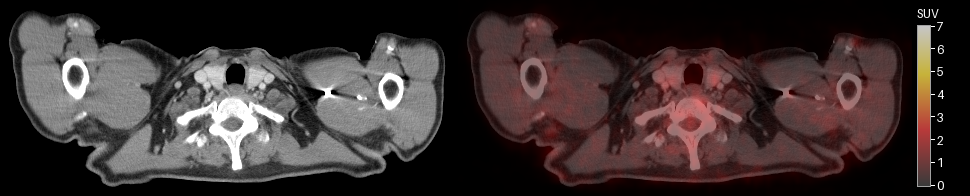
[18F]FDG PET/CT, axial view; left: CT; right: fused PET/CT.
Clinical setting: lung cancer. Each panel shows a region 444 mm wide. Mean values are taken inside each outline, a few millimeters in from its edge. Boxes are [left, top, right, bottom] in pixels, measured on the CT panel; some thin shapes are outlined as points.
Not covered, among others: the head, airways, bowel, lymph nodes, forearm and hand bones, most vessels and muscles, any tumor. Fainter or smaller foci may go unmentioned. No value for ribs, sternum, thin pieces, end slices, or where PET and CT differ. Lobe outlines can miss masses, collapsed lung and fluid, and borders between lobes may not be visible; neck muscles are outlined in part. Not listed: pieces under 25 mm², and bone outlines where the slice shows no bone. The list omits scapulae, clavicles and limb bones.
Level of the thoracic inlet.
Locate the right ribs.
At [178, 101, 216, 123] and [188, 134, 196, 140].
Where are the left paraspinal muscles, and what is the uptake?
At [242, 138, 267, 162]; mean SUV 0.8.
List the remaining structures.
Vertebrae (parts of two levels): outline 225,99 238,99 244,103 258,123 239,141 241,168 236,169 232,168 231,147 225,138 209,131 209,127 218,126 235,132 245,122 236,115 229,115 221,122 214,120 212,116 and [259, 132, 268, 142] and [197, 136, 205, 145]; mean SUV 1.4
Right paraspinal muscles: [202, 138, 228, 162]; mean SUV 1.1
Left rib: [249, 102, 282, 122]